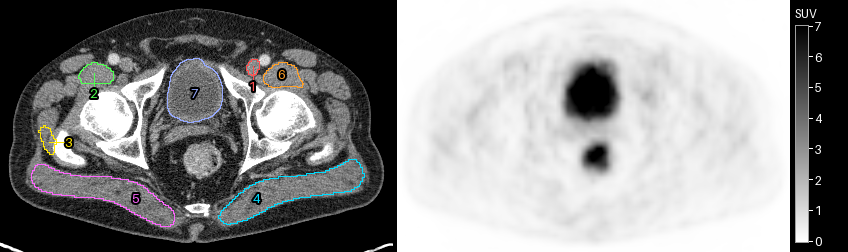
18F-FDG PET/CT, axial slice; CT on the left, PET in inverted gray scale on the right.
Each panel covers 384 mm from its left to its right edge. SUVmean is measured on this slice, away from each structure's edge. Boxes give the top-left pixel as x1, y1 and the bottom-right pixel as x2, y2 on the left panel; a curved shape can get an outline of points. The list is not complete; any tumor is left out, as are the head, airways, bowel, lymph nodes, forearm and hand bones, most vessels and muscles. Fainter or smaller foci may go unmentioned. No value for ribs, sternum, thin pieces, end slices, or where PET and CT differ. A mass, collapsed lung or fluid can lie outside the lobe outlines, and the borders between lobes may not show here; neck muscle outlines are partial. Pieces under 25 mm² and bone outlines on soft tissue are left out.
Pelvic level.
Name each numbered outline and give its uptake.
1: left femoral vein
2: right iliopsoas, SUVmean 0.7
3: right gluteus medius
4: left gluteus maximus, SUVmean 0.5
5: right gluteus maximus, SUVmean 0.5
6: left iliopsoas, SUVmean 0.7
7: urinary bladder, peak above SUV 7, the top of the scale
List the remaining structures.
Left femoral artery: x1=260 y1=55 x2=270 y2=64
Right femoral artery: x1=107 y1=53 x2=119 y2=64
Right femoral vein: x1=120 y1=58 x2=133 y2=70
Left hip bone around the acetabulum: outline 221,68 265,93 251,108 257,130 261,132 259,124 264,133 290,142 282,154 260,161 243,172 241,167 249,146 248,122 243,105 224,83; SUVmean 1.0
Right hip bone around the acetabulum: outline 160,70 163,74 159,86 143,107 140,121 140,146 147,167 106,154 98,142 120,135 128,123 129,110 134,110 128,98 125,99 127,103 121,98 124,97 121,88 150,78; SUVmean 0.7
Sacrum: x1=186 y1=203 x2=210 y2=214
Left femur: x1=256 y1=91 x2=315 y2=141 and x1=310 y1=142 x2=331 y2=160; SUVmean 0.6
Right femur: x1=75 y1=91 x2=132 y2=140 and x1=53 y1=130 x2=83 y2=164; SUVmean 0.5
Further areas of uptake in the abdomen or pelvis: x1=187 y1=144 x2=210 y2=168; peak above SUV 7, the top of the scale.